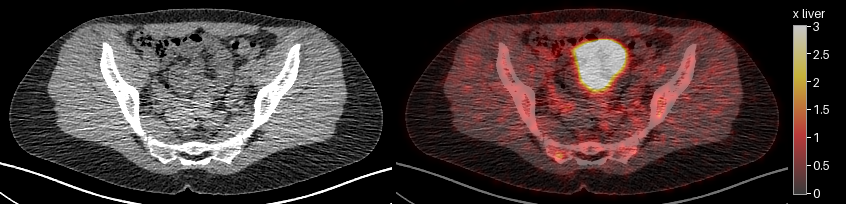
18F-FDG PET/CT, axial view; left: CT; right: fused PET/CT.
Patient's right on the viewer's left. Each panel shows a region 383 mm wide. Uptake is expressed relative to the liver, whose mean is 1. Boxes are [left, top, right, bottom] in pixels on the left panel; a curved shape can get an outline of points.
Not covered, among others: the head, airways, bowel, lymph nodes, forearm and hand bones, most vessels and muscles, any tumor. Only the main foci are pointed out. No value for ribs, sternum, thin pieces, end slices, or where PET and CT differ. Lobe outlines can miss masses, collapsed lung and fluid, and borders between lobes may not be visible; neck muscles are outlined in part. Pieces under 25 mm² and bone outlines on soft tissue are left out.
Pelvis.
Right iliac artery: [143, 53, 151, 60]. Left iliac vein: [239, 64, 248, 80]. The right iliac vein is at [148, 61, 158, 72]. Left gluteus maximus, outline 328,109 335,109 335,123 332,131 324,137 283,146 244,168 237,166 237,156 269,133 293,127, about 0.3 x liver. Right gluteus maximus outline 60,105 118,130 147,150 158,162 158,169 145,168 108,144 69,131 60,121: about 0.3 x liver. Left gluteus medius, [279, 42, 342, 121], about 0.4 x liver. Right gluteus medius outline 74,38 82,44 82,69 90,88 121,119 122,126 115,126 94,112 66,106 52,94 55,67 63,47: about 0.4 x liver. Left gluteus minimus, [286, 44, 316, 98], about 0.3 x liver. Right gluteus minimus outline 89,39 98,45 99,71 113,93 114,104 95,89 89,78 86,69: about 0.4 x liver. The left iliopsoas muscle is at [246, 32, 298, 84], about 0.5 x liver. Right iliopsoas muscle, [103, 29, 148, 86], about 0.5 x liver. Left iliac bone, outline 296,44 299,44 298,71 292,86 281,96 267,120 252,128 243,138 243,133 254,121 254,104 260,89 282,71 289,50, about 0.8 x liver. Right iliac bone, outline 103,42 110,45 119,74 138,92 142,135 126,120 117,96 103,77 100,68, about 0.8 x liver. Sacrum [148, 135, 242, 165]: about 0.9 x liver.
There is increased uptake at [178, 39, 229, 90] (peak above the display maximum of 3 x liver).